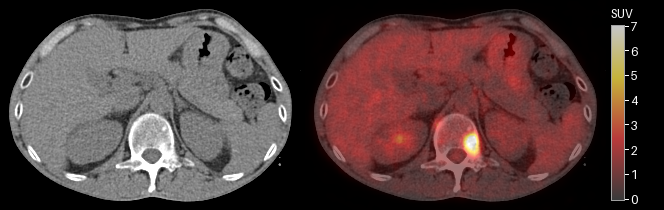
PET/CT with FDG, axial view; left: CT; right: fused PET/CT.
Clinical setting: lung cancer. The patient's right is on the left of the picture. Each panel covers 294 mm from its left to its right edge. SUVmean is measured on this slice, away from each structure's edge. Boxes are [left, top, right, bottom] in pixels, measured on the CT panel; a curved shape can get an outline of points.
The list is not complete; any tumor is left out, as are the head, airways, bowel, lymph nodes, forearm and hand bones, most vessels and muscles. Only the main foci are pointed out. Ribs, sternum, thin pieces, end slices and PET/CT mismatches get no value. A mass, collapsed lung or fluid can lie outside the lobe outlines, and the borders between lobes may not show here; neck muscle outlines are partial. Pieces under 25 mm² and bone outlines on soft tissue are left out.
The slice passes through the abdomen.
Outlined structures:
Left adrenal gland: [175, 96, 186, 110]
Gallbladder: [89, 73, 101, 85]
Left kidney: [179, 113, 221, 158]; SUVmean about 1.5, similar to the liver
Right kidney: [65, 120, 121, 162]; SUVmean about 1.9, similar to the liver
Liver: [24, 28, 203, 168]; SUVmean about 1.7
Pancreas: outline 164,63 177,63 210,99 232,100 240,108 240,121 227,121 190,101 177,82 158,72; SUVmean about 1.1, below the liver
Spleen: [213, 103, 278, 172]; SUVmean about 1.5, similar to the liver
Stomach: [182, 31, 228, 98]; SUVmean about 1.8, similar to the liver
Aorta: [150, 89, 171, 112]; SUVmean about 1.1, below the liver
Inferior vena cava: [113, 88, 138, 110]; SUVmean about 1.0, below the liver
Left deep back muscles: [159, 168, 221, 198]; SUVmean about 0.7
Right deep back muscles: [90, 173, 148, 195]; SUVmean about 0.7
Vertebra: [116, 115, 178, 190]; SUVmean about 1.5 outside the focus
Right ribs: [21, 73, 32, 87] and [16, 102, 21, 118] and [28, 145, 38, 159] and [65, 174, 83, 179]
Left ribs: [270, 77, 281, 90] and [279, 105, 285, 119] and [264, 143, 275, 159] and [224, 173, 241, 179]
A focus of increased uptake lies over the spine, at [159, 133, 172, 154]; peak over SUV 7, where the scale ends.